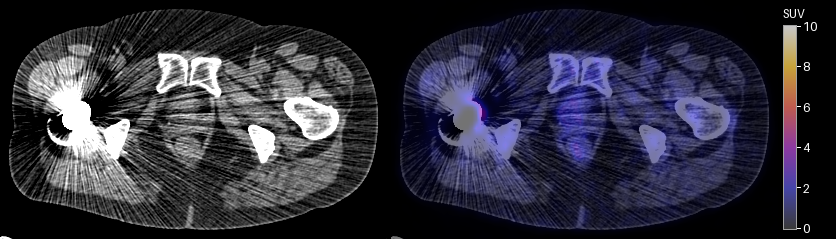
FDG PET/CT, transverse slice; CT on the left, PET fused with CT on the right.
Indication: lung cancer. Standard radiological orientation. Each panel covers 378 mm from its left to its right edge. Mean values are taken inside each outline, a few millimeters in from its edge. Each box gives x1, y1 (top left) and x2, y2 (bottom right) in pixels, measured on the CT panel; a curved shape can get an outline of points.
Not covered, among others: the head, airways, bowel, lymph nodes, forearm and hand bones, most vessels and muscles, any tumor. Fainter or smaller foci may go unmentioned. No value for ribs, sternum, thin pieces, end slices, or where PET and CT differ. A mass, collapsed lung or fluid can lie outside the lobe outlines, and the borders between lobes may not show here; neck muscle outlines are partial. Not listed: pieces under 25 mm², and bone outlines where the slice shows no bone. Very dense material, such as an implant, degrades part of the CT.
The slice passes through the pelvis.
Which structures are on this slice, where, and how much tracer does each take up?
Left gluteus maximus x1=226 y1=143 x2=342 y2=208: mean SUV 0.7. Right gluteus maximus, x1=46 y1=160 x2=156 y2=201, mean SUV 0.7. Left iliopsoas muscle x1=275 y1=69 x2=302 y2=93: mean SUV 1.0. Left pubis, x1=190 y1=57 x2=220 y2=98, mean SUV 1.8. Left ischium x1=247 y1=125 x2=274 y2=162: mean SUV 1.3. Right pubis, x1=157 y1=54 x2=186 y2=93, mean SUV 1.8. Right pelvic bone, x1=98 y1=119 x2=129 y2=159, mean SUV 1.7. Left femur x1=284 y1=96 x2=337 y2=139: mean SUV 1.1. The right femur is at x1=50 y1=95 x2=94 y2=147, mean SUV 0.7.